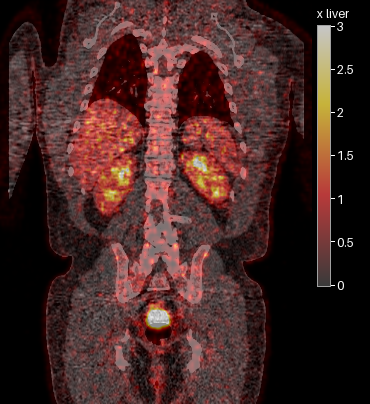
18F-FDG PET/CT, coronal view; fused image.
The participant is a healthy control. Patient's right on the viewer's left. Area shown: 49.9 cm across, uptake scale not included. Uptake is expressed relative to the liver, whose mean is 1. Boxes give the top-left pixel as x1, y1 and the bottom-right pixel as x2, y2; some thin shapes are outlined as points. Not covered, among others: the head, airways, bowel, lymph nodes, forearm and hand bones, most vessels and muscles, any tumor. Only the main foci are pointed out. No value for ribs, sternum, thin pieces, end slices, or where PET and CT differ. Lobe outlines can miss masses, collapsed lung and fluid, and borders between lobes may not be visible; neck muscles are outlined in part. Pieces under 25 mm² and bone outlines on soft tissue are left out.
The plane lies in the back part of the trunk.
Anatomy and uptake:
- Left kidney: x1=182 y1=152 x2=228 y2=201; about 1.7 x liver
- Right kidney: x1=93 y1=157 x2=134 y2=213; about 1.5 x liver
- Liver: x1=73 y1=101 x2=140 y2=189; here 1.0 times the whole liver's mean
- Lower lobe of the left lung: x1=179 y1=53 x2=232 y2=126; about 0.4 x liver
- Lower lobe of the right lung: x1=89 y1=40 x2=146 y2=126; about 0.4 x liver
- Upper lobe of the right lung: x1=107 y1=37 x2=132 y2=53
- Spleen: x1=182 y1=119 x2=237 y2=175; about 0.9 x liver
- Left paraspinal muscles: x1=167 y1=10 x2=187 y2=44 and x1=182 y1=233 x2=196 y2=245; about 0.3 x liver
- Right paraspinal muscles: x1=141 y1=7 x2=161 y2=44 and x1=127 y1=231 x2=142 y2=249; about 0.4 x liver
- Left gluteus maximus: x1=188 y1=275 x2=246 y2=403; about 0.2 x liver
- Right gluteus maximus: x1=65 y1=271 x2=123 y2=403; about 0.2 x liver
- Left gluteus medius: x1=202 y1=252 x2=222 y2=295; about 0.2 x liver
- Right gluteus medius: x1=96 y1=247 x2=115 y2=301; about 0.1 x liver
- Left psoas muscle: x1=172 y1=179 x2=194 y2=204; about 0.2 x liver
- Right psoas muscle: x1=124 y1=179 x2=142 y2=220; about 0.2 x liver
- Left iliac bone: x1=185 y1=244 x2=209 y2=302; about 0.6 x liver
- Left ischium: x1=186 y1=329 x2=201 y2=372; about 0.3 x liver
- Right iliac bone: x1=112 y1=243 x2=130 y2=302; about 0.6 x liver
- Right ischium: x1=115 y1=344 x2=128 y2=369; about 0.2 x liver
- Right pelvic bone: x1=120 y1=332 x2=128 y2=342
- Sacrum: x1=129 y1=262 x2=151 y2=296 and x1=167 y1=262 x2=189 y2=296 and x1=147 y1=277 x2=168 y2=289; about 0.6 x liver
- Left scapula: outline 225,31 231,35 234,42 234,52 243,59 238,68 233,60 232,41 and x1=211 y1=13 x2=220 y2=27
- Right scapula: outline 102,19 97,28 94,43 90,47 85,47 83,41 85,38 92,38 94,36 97,23 and x1=110 y1=3 x2=118 y2=14
- Vertebrae (parts of 16 levels): x1=163 y1=18 x2=165 y2=22 and x1=162 y1=28 x2=165 y2=36 and x1=144 y1=31 x2=150 y2=37 and x1=158 y1=40 x2=166 y2=47 and x1=147 y1=45 x2=181 y2=60 and x1=151 y1=59 x2=156 y2=74 and x1=167 y1=59 x2=174 y2=69 and x1=151 y1=78 x2=172 y2=91 and x1=148 y1=92 x2=172 y2=106 and x1=148 y1=108 x2=171 y2=122 and x1=147 y1=124 x2=170 y2=138 and x1=145 y1=141 x2=171 y2=157 and x1=144 y1=160 x2=171 y2=176 and x1=144 y1=179 x2=170 y2=198 and x1=145 y1=199 x2=149 y2=211 and x1=162 y1=199 x2=168 y2=210 and outline 164,212 177,217 189,217 190,221 169,221 170,242 167,241 163,232 159,233 157,242 154,242 151,231 148,227 143,227 143,225 149,215 154,228 159,222 162,225 165,224 and x1=145 y1=228 x2=176 y2=255 and x1=141 y1=244 x2=157 y2=264 and outline 176,246 178,249 177,255 175,256 172,264 168,265 165,261 162,260 161,256 167,256 171,259; about 0.8 x liver
- Right ribs: x1=112 y1=22 x2=131 y2=33 and x1=133 y1=29 x2=143 y2=36 and x1=140 y1=44 x2=146 y2=53 and x1=97 y1=48 x2=105 y2=58 and x1=144 y1=57 x2=151 y2=66 and x1=90 y1=67 x2=96 y2=77 and x1=147 y1=73 x2=153 y2=82 and x1=84 y1=85 x2=91 y2=93 and x1=147 y1=89 x2=150 y2=96 and x1=80 y1=101 x2=87 y2=110 and x1=73 y1=121 x2=79 y2=131 and x1=68 y1=143 x2=72 y2=153 and x1=68 y1=167 x2=72 y2=175 and x1=80 y1=189 x2=83 y2=194
- Left ribs: outline 194,35 197,35 198,37 203,38 204,40 215,45 220,56 205,44 200,43 199,41 194,43 191,39 and x1=182 y1=44 x2=198 y2=53 and x1=176 y1=60 x2=184 y2=68 and x1=218 y1=64 x2=226 y2=74 and x1=172 y1=73 x2=178 y2=82 and x1=224 y1=83 x2=231 y2=94 and x1=172 y1=88 x2=176 y2=99 and x1=229 y1=102 x2=235 y2=112 and x1=172 y1=104 x2=175 y2=112 and x1=235 y1=121 x2=240 y2=132 and x1=240 y1=142 x2=245 y2=151 and x1=241 y1=168 x2=245 y2=178 and x1=230 y1=192 x2=232 y2=200
On PET there is increased uptake at x1=192 y1=157 x2=207 y2=172, x1=197 y1=176 x2=203 y2=186 and x1=211 y1=187 x2=218 y2=197, in or next to the left kidney (brightest of these: peak above the display maximum of 3 x liver). On PET there is increased uptake at x1=106 y1=190 x2=115 y2=200 and x1=111 y1=167 x2=128 y2=183, in or next to the right kidney (brightest of these: peak above the display maximum of 3 x liver).
There is increased uptake at x1=146 y1=307 x2=168 y2=328 (peak above the display maximum of 3 x liver).